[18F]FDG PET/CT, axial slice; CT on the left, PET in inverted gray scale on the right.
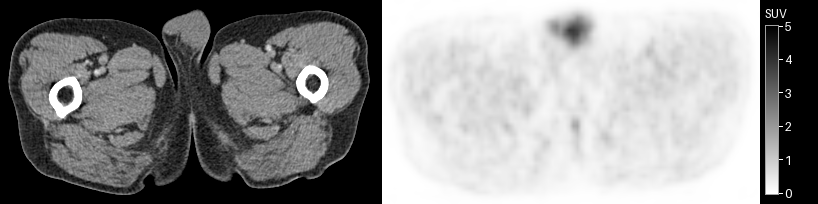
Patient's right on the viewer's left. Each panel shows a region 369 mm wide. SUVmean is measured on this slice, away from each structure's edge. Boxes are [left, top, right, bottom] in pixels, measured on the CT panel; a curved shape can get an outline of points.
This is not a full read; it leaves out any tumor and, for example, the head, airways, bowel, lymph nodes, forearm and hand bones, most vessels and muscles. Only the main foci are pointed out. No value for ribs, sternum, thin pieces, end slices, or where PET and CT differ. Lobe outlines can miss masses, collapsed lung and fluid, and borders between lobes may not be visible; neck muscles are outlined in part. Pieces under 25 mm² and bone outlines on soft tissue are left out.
Level of the upper thighs, below the pelvic bones.
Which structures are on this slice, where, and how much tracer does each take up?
Anatomy and uptake:
Left gluteus maximus: [251, 116, 325, 172]; SUVmean 0.5
Right gluteus maximus: [52, 127, 142, 182]; SUVmean 0.5
Left femur: [296, 65, 328, 102]; SUVmean 0.6
Right femur: [49, 76, 81, 117]; SUVmean 0.5